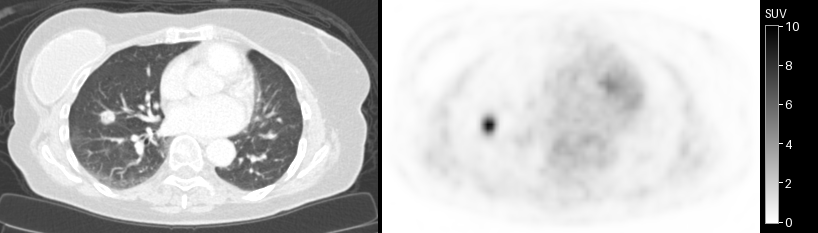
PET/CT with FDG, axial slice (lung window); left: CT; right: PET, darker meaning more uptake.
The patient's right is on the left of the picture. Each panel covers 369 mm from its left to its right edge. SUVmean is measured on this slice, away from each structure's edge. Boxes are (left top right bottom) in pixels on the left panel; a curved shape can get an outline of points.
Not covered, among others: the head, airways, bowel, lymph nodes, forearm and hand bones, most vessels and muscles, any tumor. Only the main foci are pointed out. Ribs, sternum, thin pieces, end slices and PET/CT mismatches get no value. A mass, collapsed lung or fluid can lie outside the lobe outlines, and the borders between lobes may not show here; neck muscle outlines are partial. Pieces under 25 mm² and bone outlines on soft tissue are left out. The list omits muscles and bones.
Chest.
Left lower lobe, (214 124 301 191), SUVmean about 0.7. Right lower lobe, (70 119 170 189), SUVmean about 0.8. Right middle lobe (70 41 198 127): SUVmean about 0.6. The left upper lobe is at (247 48 301 126), SUVmean about 0.6. Right upper lobe at outline 156,44 175,44 99,75 76,98 88,76 111,55 133,45 146,47 and (68 108 83 137). Myocardium (224 73 250 100): peak SUV 4.6 in this picture. Left atrium (171 96 241 135): SUVmean about 1.9. Right atrium (161 59 186 100): SUVmean about 1.6. The right ventricle is at (194 44 240 74), SUVmean about 1.7. The aorta is at (185 67 215 95) and (207 139 233 166), SUVmean about 1.9.
There is a focus of increased uptake in the right lung field, in or next to the right lower lobe (peak SUV 9.5 in this picture), at (100 117 113 133).